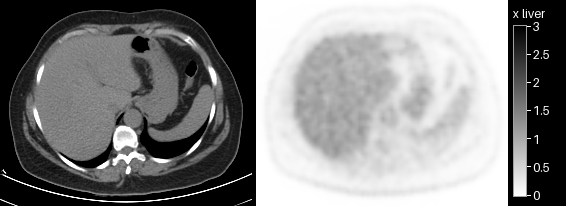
PET/CT with FDG, transverse slice; left: CT; right: PET, darker meaning more uptake.
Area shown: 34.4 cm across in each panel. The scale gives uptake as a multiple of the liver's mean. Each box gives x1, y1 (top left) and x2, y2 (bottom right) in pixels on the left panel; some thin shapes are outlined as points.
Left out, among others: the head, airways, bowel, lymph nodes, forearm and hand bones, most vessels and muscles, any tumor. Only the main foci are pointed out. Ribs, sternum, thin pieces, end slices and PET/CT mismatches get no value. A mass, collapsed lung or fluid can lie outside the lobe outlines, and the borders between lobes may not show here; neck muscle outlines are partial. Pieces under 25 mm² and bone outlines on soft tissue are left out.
Level of the lung bases and upper abdomen.
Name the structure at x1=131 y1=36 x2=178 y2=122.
Stomach, mean uptake 0.7 times the liver's.
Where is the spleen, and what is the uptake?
Outline 203,85 210,87 212,98 209,110 200,126 181,138 159,140 152,137 150,128 168,131 183,120; mean uptake 0.6 times the liver's.
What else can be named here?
Right lower lobe: outline 110,145 110,150 104,161 96,166 83,166 72,161 89,161 102,154
Left ribs: x1=185 y1=37 x2=195 y2=46 and x1=209 y1=68 x2=216 y2=85 and x1=209 y1=105 x2=214 y2=122 and x1=187 y1=140 x2=200 y2=155 and x1=151 y1=158 x2=167 y2=162
Right ribs: x1=37 y1=66 x2=42 y2=82 and x1=34 y1=109 x2=41 y2=130 and x1=61 y1=156 x2=84 y2=171 and x1=98 y1=161 x2=108 y2=168
Vertebrae (parts of three levels): x1=117 y1=127 x2=129 y2=130 and x1=113 y1=130 x2=137 y2=150 and x1=112 y1=152 x2=144 y2=165 and x1=126 y1=167 x2=129 y2=173
Aorta: x1=124 y1=109 x2=142 y2=127; mean uptake 0.8 times the liver's
Inferior vena cava: x1=111 y1=102 x2=117 y2=110
Right deep back muscles: x1=97 y1=162 x2=125 y2=180; mean uptake 0.3 times the liver's
Left deep back muscles: x1=131 y1=160 x2=159 y2=174; mean uptake 0.3 times the liver's
Left lower lobe: outline 206,121 198,140 190,148 177,155 169,157 152,155 140,140 145,127 149,137 157,142 166,143 187,139; mean uptake 0.4 times the liver's
Liver: x1=37 y1=34 x2=141 y2=158; mean uptake on this slice 1.0 times the whole liver's mean